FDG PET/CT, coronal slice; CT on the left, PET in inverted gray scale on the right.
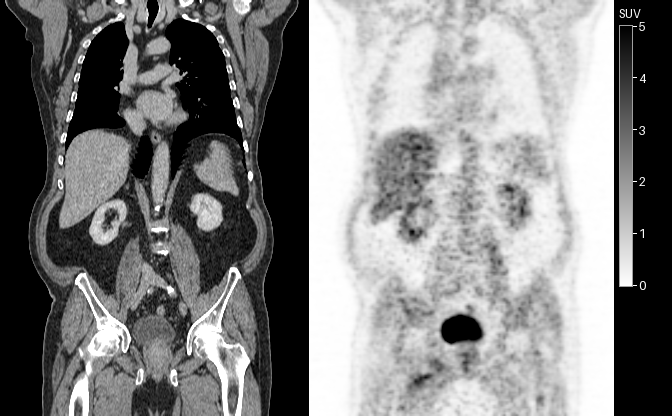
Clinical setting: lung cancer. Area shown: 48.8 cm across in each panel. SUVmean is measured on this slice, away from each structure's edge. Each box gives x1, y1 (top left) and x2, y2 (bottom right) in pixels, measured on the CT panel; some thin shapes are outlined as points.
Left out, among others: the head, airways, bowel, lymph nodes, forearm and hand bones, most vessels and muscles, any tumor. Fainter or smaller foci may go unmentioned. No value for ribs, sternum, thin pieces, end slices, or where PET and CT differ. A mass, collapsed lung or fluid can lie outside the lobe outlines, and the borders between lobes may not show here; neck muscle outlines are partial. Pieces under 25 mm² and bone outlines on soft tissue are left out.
The plane lies in the middle of the trunk.
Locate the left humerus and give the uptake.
At x1=233 y1=0 x2=250 y2=14; SUVmean 1.0.
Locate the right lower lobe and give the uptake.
At x1=65 y1=105 x2=123 y2=147 and x1=135 y1=137 x2=151 y2=177; SUVmean 0.4.
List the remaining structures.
Left ribs: x1=182 y1=15 x2=197 y2=21 and x1=206 y1=26 x2=214 y2=31 and x1=217 y1=36 x2=222 y2=42 and x1=222 y1=49 x2=228 y2=55 and x1=226 y1=66 x2=231 y2=72 and x1=229 y1=81 x2=234 y2=89 and x1=232 y1=97 x2=238 y2=108 and x1=236 y1=116 x2=241 y2=126 and x1=243 y1=141 x2=247 y2=151 and x1=248 y1=171 x2=252 y2=179
Left ilium and acetabulum: outline 232,266 236,268 240,278 237,279 224,305 219,320 219,334 201,334 195,342 191,343 188,355 187,334 192,324 218,301 227,284 229,270; SUVmean 1.9
Left thyroid lobe: x1=154 y1=0 x2=164 y2=23
Left common iliac vein: x1=151 y1=274 x2=164 y2=286; SUVmean 1.5
Right iliac vein: outline 142,274 150,274 150,282 135,308 131,310 129,305 140,286; SUVmean 1.4
Right kidney: x1=89 y1=199 x2=125 y2=244; SUVmean 2.7
Pulmonary artery: x1=137 y1=64 x2=170 y2=83; SUVmean 1.6
Left iliac vein: x1=179 y1=302 x2=186 y2=316
Left atrium: x1=136 y1=90 x2=172 y2=121; SUVmean 1.4
Spleen: x1=194 y1=156 x2=238 y2=194; SUVmean 1.3
Right ribs: x1=109 y1=13 x2=123 y2=21 and x1=93 y1=26 x2=100 y2=33 and x1=82 y1=39 x2=90 y2=48 and x1=77 y1=56 x2=83 y2=63 and x1=74 y1=73 x2=78 y2=81 and x1=71 y1=92 x2=76 y2=100 and x1=66 y1=111 x2=72 y2=121 and x1=61 y1=133 x2=65 y2=141 and x1=59 y1=156 x2=62 y2=164 and x1=58 y1=180 x2=62 y2=188
Left upper lobe: x1=166 y1=21 x2=227 y2=100; SUVmean 0.4
Right atrium: x1=124 y1=109 x2=141 y2=123; SUVmean 1.2
Myocardium: x1=170 y1=111 x2=184 y2=123
Left inferior pubic (ischiopubic) ramus: x1=170 y1=369 x2=176 y2=385
Right ilium and acetabulum: outline 79,274 85,274 90,289 99,303 113,319 118,320 125,326 129,335 129,344 125,351 122,349 120,340 118,342 115,336 109,333 102,333 96,327 95,315 91,310 90,304 84,292 75,282; SUVmean 1.8
Left clavicle: x1=179 y1=0 x2=192 y2=6
Left femur: x1=194 y1=332 x2=248 y2=415; SUVmean 1.2
Left gluteus medius: x1=234 y1=281 x2=253 y2=336; SUVmean 1.7
Right gluteus minimus: x1=77 y1=290 x2=90 y2=327; SUVmean 1.5
Left lower lobe: x1=171 y1=79 x2=242 y2=175; SUVmean 0.4
Aorta: x1=151 y1=141 x2=169 y2=203 and x1=146 y1=39 x2=170 y2=55; SUVmean 1.8
Left kidney: x1=189 y1=193 x2=222 y2=231; SUVmean 2.3
Right inferior pubic (ischiopubic) ramus: x1=136 y1=369 x2=142 y2=383
Right adrenal gland: x1=124 y1=184 x2=128 y2=188
Right gluteus medius: x1=61 y1=294 x2=80 y2=336; SUVmean 1.6
Right clavicle: x1=115 y1=0 x2=123 y2=3
Right femur: outline 100,330 108,330 117,335 118,348 111,355 99,355 90,362 89,374 86,377 87,415 68,415 73,388 77,380 81,379 85,374 86,362 88,361 87,347 93,335 and x1=79 y1=349 x2=82 y2=355; SUVmean 1.1
Vertebrae (parts of two levels): x1=152 y1=227 x2=166 y2=231 and x1=160 y1=251 x2=167 y2=254
Right middle lobe: x1=75 y1=81 x2=119 y2=108; SUVmean 0.4
Liver: x1=59 y1=137 x2=128 y2=228; SUVmean 2.6
Right upper lobe: x1=79 y1=22 x2=127 y2=81; SUVmean 0.4
Left iliac artery: x1=167 y1=285 x2=175 y2=293
Left gluteus minimus: x1=223 y1=296 x2=236 y2=338; SUVmean 1.4
Urinary bladder: x1=132 y1=315 x2=174 y2=344; peak above SUV 5, the top of the scale
Inferior vena cava: x1=126 y1=118 x2=145 y2=136 and x1=140 y1=262 x2=151 y2=273 and x1=127 y1=144 x2=128 y2=149
Right thyroid lobe: x1=137 y1=0 x2=147 y2=21; SUVmean 1.6
Right iliopsoas: outline 132,240 135,240 137,244 137,254 139,255 137,260 137,282 125,307 123,319 119,321 113,318 110,311 96,297 95,292 91,289 90,281 94,281 98,288 107,294 114,294 124,249 and x1=91 y1=362 x2=100 y2=372; SUVmean 1.6
Left iliopsoas: x1=173 y1=227 x2=227 y2=319; SUVmean 1.9
Increased uptake in or close to the left kidney lies at x1=198 y1=187 x2=202 y2=190 and x1=212 y1=208 x2=213 y2=213; brightest of these: peak SUV 4.3 in this picture. Increased uptake in or close to the right kidney lies at x1=101 y1=230 x2=104 y2=233; peak above SUV 5, the top of the scale.
There is also increased uptake at x1=106 y1=375 x2=119 y2=383 (peak SUV 4.7 in this picture), outside the named organs.